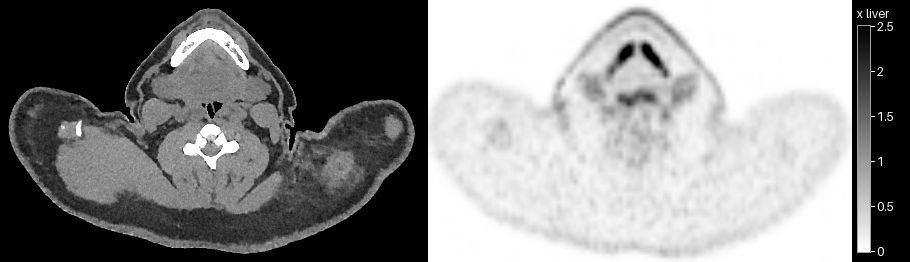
18F-FDG PET/CT, axial slice; left: CT; right: PET, darker meaning more uptake.
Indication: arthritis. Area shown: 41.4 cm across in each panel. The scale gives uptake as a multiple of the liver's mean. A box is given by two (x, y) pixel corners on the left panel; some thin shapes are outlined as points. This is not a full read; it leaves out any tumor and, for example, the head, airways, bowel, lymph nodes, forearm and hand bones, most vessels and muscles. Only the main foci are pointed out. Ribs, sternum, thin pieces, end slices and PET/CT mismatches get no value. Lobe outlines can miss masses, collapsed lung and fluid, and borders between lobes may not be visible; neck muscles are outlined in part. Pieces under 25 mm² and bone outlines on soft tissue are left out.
Level of the middle cervical spine.
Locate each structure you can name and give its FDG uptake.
The right clavicle is at (75, 120)-(84, 138). Right scapula at (52, 120)-(65, 136). The cervical vertebrae (parts of two levels) are at (201, 125)-(219, 131) and outline (220, 132) (229, 142) (234, 140) (239, 150) (234, 155) (226, 153) (217, 160) (217, 176) (206, 168) (199, 156) (186, 155) (183, 148) (194, 143) (197, 134) (213, 139).
Focal uptake at the level of the middle of the neck, over 4 cm in front of the spine, at (212, 42)-(239, 76): peak over 2.5 x liver, where the scale ends. There is a focus of increased uptake at the level of the middle of the neck, over 4 cm in front of the spine (peak over 2.5 x liver, where the scale ends), at (181, 43)-(206, 73). Focal uptake at the level of the middle of the neck, near the midline, in front of the spine, at (191, 91)-(226, 106): peak uptake 2.0 times the liver's mean. A focus of increased uptake lies at the level of the middle of the neck, over 4 cm in front of the spine, near the midline, at (202, 13)-(218, 14); peak uptake 1.5 times the liver's mean.